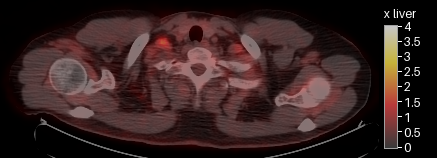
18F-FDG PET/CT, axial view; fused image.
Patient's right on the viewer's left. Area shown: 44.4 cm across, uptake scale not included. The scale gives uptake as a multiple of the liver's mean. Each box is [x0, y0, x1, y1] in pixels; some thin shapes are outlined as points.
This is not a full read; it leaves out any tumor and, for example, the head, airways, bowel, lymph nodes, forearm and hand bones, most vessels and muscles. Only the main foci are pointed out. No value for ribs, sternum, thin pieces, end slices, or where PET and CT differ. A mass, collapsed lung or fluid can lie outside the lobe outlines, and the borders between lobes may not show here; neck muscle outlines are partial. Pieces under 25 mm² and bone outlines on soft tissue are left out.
The slice passes through the thoracic inlet.
Anatomy and uptake:
Left lobe of the thyroid: [197, 22, 214, 38]
Right lobe of the thyroid: [179, 21, 196, 38]
Left paraspinal muscles: [203, 81, 223, 107]; about 0.4 x liver
Right paraspinal muscles: [167, 77, 191, 103]; about 0.4 x liver
Left clavicle: [243, 36, 260, 58]
Right clavicle: [128, 34, 147, 66]
Left humerus: [304, 75, 331, 102]
Right humerus: [50, 58, 87, 95]; about 0.2 x liver
Left scapula: [276, 87, 318, 107] and [299, 119, 315, 130]; about 0.4 x liver
Right scapula: [82, 70, 115, 94] and [69, 106, 92, 116]; about 0.4 x liver
Vertebrae (parts of three levels): [187, 48, 210, 61] and [166, 59, 224, 86] and [194, 82, 200, 91] and [222, 83, 227, 86]
Right rib: [155, 61, 170, 69]
Left ribs: [219, 61, 249, 71] and [230, 79, 256, 88]
Focal uptake in the lower neck, right of the midline, at [159, 39, 166, 45]: up to 1.8 x liver.